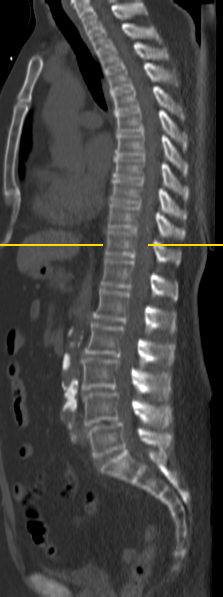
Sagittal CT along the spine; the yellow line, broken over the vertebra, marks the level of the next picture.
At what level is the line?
The line crosses the T11 vertebral body.
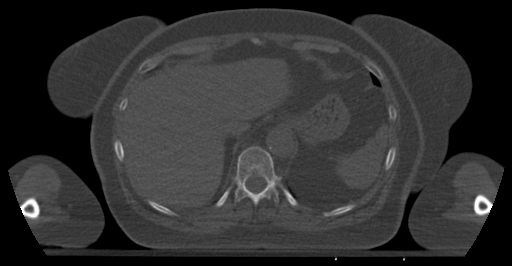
Transverse CT slice, bone window.
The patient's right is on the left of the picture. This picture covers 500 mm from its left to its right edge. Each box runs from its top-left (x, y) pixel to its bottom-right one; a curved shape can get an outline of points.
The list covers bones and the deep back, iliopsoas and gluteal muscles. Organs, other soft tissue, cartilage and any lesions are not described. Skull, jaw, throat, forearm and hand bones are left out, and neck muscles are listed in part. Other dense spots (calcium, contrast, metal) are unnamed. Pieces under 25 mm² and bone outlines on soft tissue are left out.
Labeled structures:
T11: (235, 147) to (277, 204)
Left rib 7: (365, 62) to (382, 78)
Left rib 8: (389, 105) to (396, 118)
Left rib 9: (386, 147) to (394, 169)
Left rib 10: (324, 204) to (354, 215)
Left rib 11: (277, 177) to (297, 204)
Right rib 7: (140, 59) to (154, 72)
Right rib 8: (120, 97) to (126, 109)
Right rib 9: (115, 139) to (122, 160)
Right rib 10: (147, 199) to (176, 215)
Right rib 11: (215, 185) to (232, 206)
Left humerus: (473, 193) to (492, 216)
Right humerus: (20, 196) to (39, 219)
Left paraspinal muscles: (260, 204) to (310, 227)
Right paraspinal muscles: (198, 202) to (251, 229)